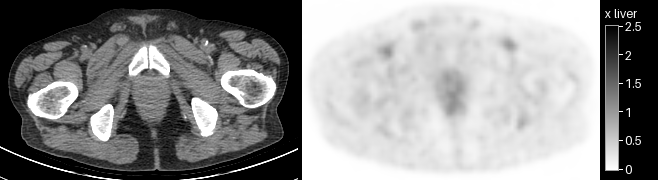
18F-FDG PET/CT, axial slice; CT on the left, PET in inverted gray scale on the right.
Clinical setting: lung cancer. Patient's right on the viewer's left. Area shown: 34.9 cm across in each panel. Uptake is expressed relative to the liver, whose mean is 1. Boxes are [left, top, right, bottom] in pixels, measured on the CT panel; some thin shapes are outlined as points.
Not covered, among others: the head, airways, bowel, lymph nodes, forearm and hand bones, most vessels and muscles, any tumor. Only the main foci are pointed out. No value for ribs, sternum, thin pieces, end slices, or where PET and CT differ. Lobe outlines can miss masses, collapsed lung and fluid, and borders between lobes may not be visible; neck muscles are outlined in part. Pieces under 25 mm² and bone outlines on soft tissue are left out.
Pelvic level.
On this slice:
- Left gluteus maximus: [177, 117, 264, 160]; about 0.2 x liver
- Right gluteus maximus: [40, 127, 137, 162]; about 0.3 x liver
- Left iliopsoas muscle: [220, 52, 238, 67]; about 0.3 x liver
- Right iliopsoas muscle: [55, 60, 78, 78]; about 0.4 x liver
- Left ischium: [191, 98, 216, 136]; about 0.4 x liver
- Left body of the pubic bone: [149, 45, 169, 75]; about 0.4 x liver
- Right ischium: [91, 104, 112, 140]; about 0.4 x liver
- Right body of the pubic bone: [128, 46, 147, 75]; about 0.4 x liver
- Left femur: [220, 69, 274, 107]; about 0.3 x liver
- Right femur: [28, 81, 78, 119]; about 0.4 x liver